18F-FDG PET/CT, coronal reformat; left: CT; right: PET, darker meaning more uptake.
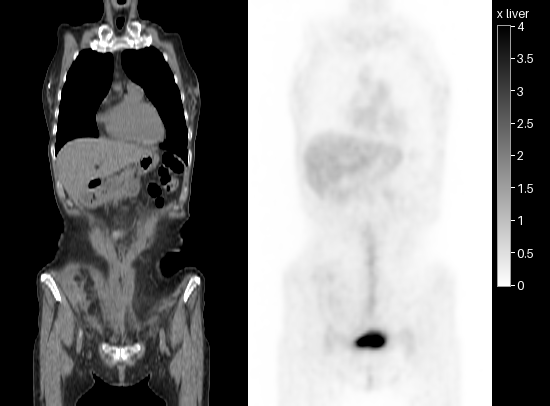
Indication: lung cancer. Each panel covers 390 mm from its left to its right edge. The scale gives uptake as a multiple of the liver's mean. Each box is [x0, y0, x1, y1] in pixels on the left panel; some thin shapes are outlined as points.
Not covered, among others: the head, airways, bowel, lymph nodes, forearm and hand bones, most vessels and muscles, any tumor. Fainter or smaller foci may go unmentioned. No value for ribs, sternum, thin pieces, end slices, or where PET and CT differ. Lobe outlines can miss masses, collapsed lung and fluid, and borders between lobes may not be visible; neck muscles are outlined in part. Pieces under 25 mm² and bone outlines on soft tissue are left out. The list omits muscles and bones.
The plane lies in the front part of the trunk.
Liver, [57, 137, 149, 202], here 0.9 times the whole liver's mean. Left lower lobe: [161, 144, 187, 161]. The right lower lobe is at outline 65,134 84,134 84,136 74,136 73,140 65,140 60,149 55,152 55,147 59,137 64,137. Right middle lobe, [56, 87, 105, 140], mean uptake 0.2 times the liver's. Left upper lobe [121, 47, 187, 146]: mean uptake 0.1 times the liver's. The right upper lobe is at [64, 50, 113, 93], mean uptake 0.2 times the liver's. Pancreas: [117, 169, 134, 183]. Stomach, outline 150,150 151,153 157,153 159,161 152,171 140,175 140,190 137,196 125,196 124,193 115,193 110,199 102,199 101,202 84,202 84,194 96,200 101,187 110,178 116,178 118,184 124,184 133,175 135,178 137,174 136,162 144,153 149,153, mean uptake 0.7 times the liver's. The myocardium is at outline 136,103 152,103 153,106 156,106 165,128 165,136 160,143 149,146 148,143 140,143 137,140 131,127 131,112. Right atrium [95, 94, 110, 127]: mean uptake 0.5 times the liver's. The left ventricle is at [138, 109, 160, 140], mean uptake 0.5 times the liver's. Right ventricle [107, 91, 143, 143]: mean uptake 0.6 times the liver's. The left external iliac or femoral artery is at [160, 328, 167, 349]. Right femoral artery at [76, 334, 81, 352]. The pulmonary artery is at [127, 84, 143, 93].
There is also increased uptake at [106, 331, 137, 349] (peak above 4 times the liver's mean, the top of the scale).